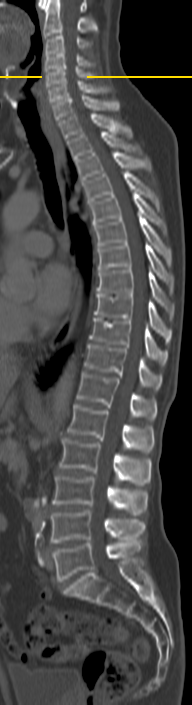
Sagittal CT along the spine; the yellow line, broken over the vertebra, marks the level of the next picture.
The line runs through the body of C5.
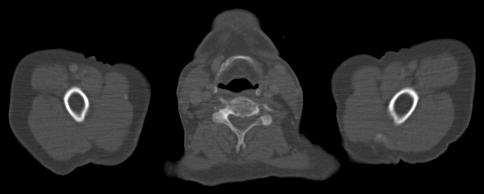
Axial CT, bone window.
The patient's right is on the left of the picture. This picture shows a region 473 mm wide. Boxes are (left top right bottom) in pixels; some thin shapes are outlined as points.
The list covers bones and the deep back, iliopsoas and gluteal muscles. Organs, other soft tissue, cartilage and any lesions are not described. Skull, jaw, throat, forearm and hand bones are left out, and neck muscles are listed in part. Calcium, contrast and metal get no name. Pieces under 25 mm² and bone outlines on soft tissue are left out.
C5: outline 240,96 265,104 272,111 266,111 259,104 256,114 245,117 227,115 237,130 245,130 256,121 270,121 269,124 251,126 242,136 244,147 240,144 237,151 239,138 236,133 227,124 214,121 213,115 217,111 214,107 226,106 220,98 230,101. The part of C6 is at (260 115 270 121). Left humerus: (387 86 418 125). Right humerus at (63 86 89 122). The left scapula is at (376 135 386 142).